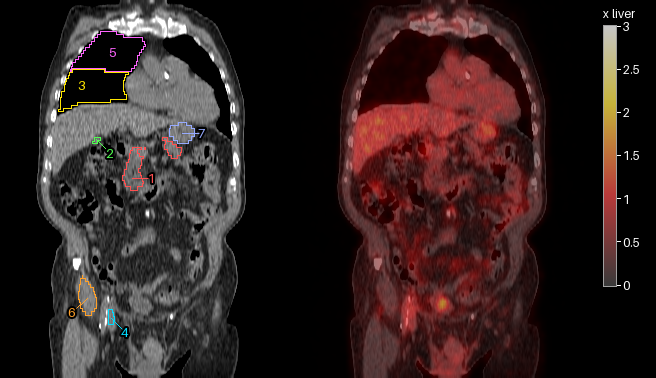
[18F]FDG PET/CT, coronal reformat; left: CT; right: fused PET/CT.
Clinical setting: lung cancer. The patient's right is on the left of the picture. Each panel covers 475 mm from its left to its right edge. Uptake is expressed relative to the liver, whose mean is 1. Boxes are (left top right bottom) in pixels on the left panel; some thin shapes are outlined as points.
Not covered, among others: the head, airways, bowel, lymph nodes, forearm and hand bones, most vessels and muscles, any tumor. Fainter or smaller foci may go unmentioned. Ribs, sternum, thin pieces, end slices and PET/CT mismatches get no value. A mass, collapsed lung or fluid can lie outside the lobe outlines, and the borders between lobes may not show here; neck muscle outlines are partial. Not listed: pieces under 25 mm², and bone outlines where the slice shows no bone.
The plane lies in the middle of the trunk.
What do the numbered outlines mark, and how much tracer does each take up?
1: pancreas, mean uptake 0.7 times the liver's
2: gallbladder
3: right middle lobe, mean uptake 0.3 times the liver's
4: right femoral vein
5: right upper lobe, mean uptake 0.2 times the liver's
6: right iliopsoas
7: stomach, mean uptake 1.0 times the liver's
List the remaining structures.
Urinary bladder: (129 297 150 311); peak uptake 1.8 times the liver's mean
Liver: (52 103 177 174); here 1.0 times the whole liver's mean
Left upper lobe: outline 165,37 191,37 191,40 207,53 208,58 219,72 221,83 224,84 224,90 227,94 228,121 231,136 228,136 224,130 220,130 217,127 221,118 221,109 215,87 204,77 201,77 197,71 194,71 188,61 185,61 180,55 174,55 173,52 170,52 168,47 165,46; mean uptake 0.2 times the liver's
Myocardium: outline 188,78 195,78 196,81 205,81 210,90 213,91 218,106 218,115 214,121 209,121 208,124 194,124 193,121 184,121 183,118 171,115 171,112 165,108 166,94 172,90 174,84 177,84 178,81 187,81; mean uptake 0.8 times the liver's
Right atrium: (125 69 160 108); mean uptake 0.8 times the liver's
Left ventricle: (178 84 213 118); mean uptake 0.7 times the liver's
Right ventricle: (160 97 164 105)
Aorta: (143 56 164 80); mean uptake 0.8 times the liver's
Right external iliac or femoral artery: (99 297 107 330)
Portal and splenic vein: (138 147 147 155) and (119 128 124 130) and (162 156 167 158)
Junction of the right ventricular outflow tract and the main pulmonary artery: (165 56 188 83); mean uptake 0.7 times the liver's
Right ilium: (73 259 79 268)
Right clavicle: (127 12 135 21)
Sternum: (129 16 167 36)
Right ribs: (92 31 97 40) and (79 47 82 52) and (67 62 71 68) and (61 75 65 83) and (55 91 59 99) and (51 109 55 121) and (48 137 51 146) and (45 159 50 168)
Left ribs: (194 37 199 43) and (209 53 213 61) and (220 72 224 77) and (225 84 229 93) and (230 103 234 111) and (231 125 235 133) and (233 153 237 168)